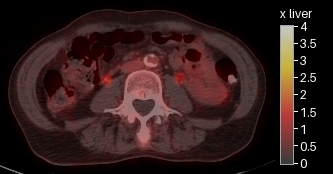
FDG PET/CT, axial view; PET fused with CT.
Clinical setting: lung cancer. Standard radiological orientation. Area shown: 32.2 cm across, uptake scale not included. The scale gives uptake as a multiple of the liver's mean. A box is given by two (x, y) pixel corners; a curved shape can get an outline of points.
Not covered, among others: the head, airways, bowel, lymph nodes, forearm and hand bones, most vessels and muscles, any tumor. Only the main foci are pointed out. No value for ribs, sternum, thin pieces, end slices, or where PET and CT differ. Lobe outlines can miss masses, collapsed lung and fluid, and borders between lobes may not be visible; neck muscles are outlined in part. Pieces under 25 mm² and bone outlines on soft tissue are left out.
The slice passes through the abdomen.
[{"structure": "aorta", "location": "(145, 55)-(157, 65)"}, {"structure": "inferior vena cava", "location": "(123, 61)-(142, 70)"}, {"structure": "left deep back muscles", "location": "(151, 120)-(201, 151)", "uptake": "mean uptake 0.3 times the liver's"}, {"structure": "right deep back muscles", "location": "(82, 119)-(136, 152)", "uptake": "mean uptake 0.3 times the liver's"}, {"structure": "left psoas", "location": "(165, 76)-(190, 111)", "uptake": "mean uptake 0.3 times the liver's"}, {"structure": "right psoas", "location": "(92, 79)-(120, 111)", "uptake": "mean uptake 0.3 times the liver's"}, {"structure": "vertebrae (parts of two levels)", "location": "outline (142, 70) (152, 72) (158, 77) (161, 100) (166, 107) (179, 113) (169, 113) (166, 117) (157, 113) (150, 116) (144, 123) (144, 140) (139, 136) (141, 122) (134, 114) (120, 115) (104, 111) (122, 103) (127, 77) and (128, 114)-(134, 121)", "uptake": "mean uptake 0.7 times the liver's"}]